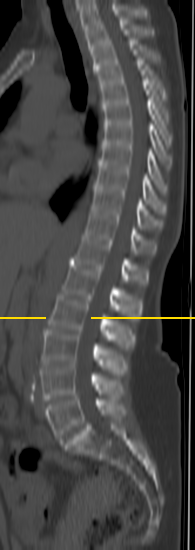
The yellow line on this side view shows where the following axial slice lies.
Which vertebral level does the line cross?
Level: L2.
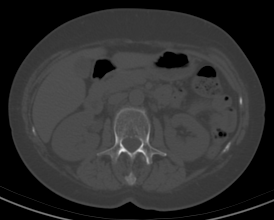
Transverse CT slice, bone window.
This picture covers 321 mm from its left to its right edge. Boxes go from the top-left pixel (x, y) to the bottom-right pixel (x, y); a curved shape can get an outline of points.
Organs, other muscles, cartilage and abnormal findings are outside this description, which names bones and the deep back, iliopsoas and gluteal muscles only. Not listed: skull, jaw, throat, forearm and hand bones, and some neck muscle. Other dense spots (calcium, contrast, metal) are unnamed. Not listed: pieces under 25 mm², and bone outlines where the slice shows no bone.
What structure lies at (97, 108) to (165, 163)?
L2 vertebra.
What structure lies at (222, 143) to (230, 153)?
Left 11th rib.
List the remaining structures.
Right deep back muscles: (79, 159) to (125, 188)
Left deep back muscles: (138, 158) to (182, 190)
Left 10th rib: (240, 98) to (242, 105)
Right psoas: (103, 122) to (110, 144)
Left psoas: (153, 121) to (162, 145)
Part of L1: (125, 173) to (135, 184)